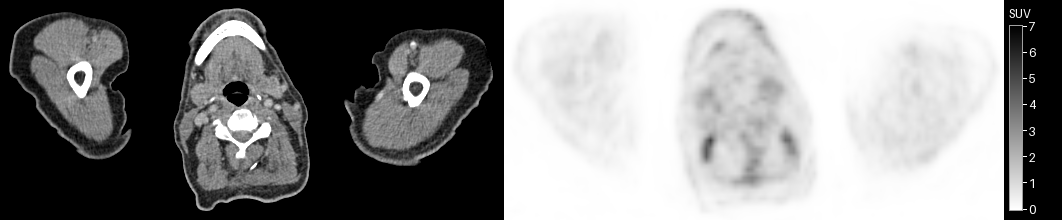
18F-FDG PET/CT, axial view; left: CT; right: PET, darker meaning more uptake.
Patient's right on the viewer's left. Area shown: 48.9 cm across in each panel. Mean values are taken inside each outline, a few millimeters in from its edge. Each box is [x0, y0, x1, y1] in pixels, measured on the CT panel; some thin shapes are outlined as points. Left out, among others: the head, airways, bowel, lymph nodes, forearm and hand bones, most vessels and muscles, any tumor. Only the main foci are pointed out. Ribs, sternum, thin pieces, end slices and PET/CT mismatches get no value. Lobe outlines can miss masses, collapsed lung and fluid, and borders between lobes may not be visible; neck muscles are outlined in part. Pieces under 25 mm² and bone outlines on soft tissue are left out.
Level of the middle cervical spine.
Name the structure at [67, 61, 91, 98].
Right humerus, mean SUV 0.7.
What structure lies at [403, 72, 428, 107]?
Left humerus, mean SUV 0.9.
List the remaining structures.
Cervical vertebrae (parts of two levels): [228, 110, 255, 129] and [262, 124, 270, 129] and outline 219,127 225,128 231,138 240,144 250,141 259,128 270,130 267,136 260,136 249,143 245,147 244,155 237,156 240,150 239,145 217,136 216,131; mean SUV 1.6
Focal uptake at the level of the middle of the neck, right of the midline, beside the spine, at [200, 137, 209, 158]: SUV up to 5.3 here. A focus of increased uptake lies at the level of the middle of the neck, left of the midline, beside the spine, at [280, 136, 286, 142]; SUV up to 4.0 here.